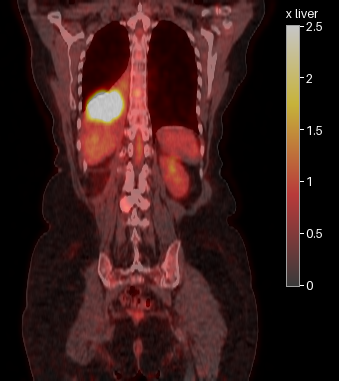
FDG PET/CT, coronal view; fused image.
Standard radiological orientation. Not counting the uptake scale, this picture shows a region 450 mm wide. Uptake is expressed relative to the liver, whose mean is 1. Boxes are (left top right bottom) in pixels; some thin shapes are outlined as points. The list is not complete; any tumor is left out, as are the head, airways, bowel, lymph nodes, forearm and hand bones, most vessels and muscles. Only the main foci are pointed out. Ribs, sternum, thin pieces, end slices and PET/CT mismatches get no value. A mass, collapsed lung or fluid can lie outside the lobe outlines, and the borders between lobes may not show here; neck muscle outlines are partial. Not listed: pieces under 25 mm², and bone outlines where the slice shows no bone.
The plane lies in the back part of the trunk.
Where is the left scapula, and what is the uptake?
Outline 213,25 219,33 213,34 211,52 216,53 216,58 208,96 209,47 201,31 202,28 204,31 210,31 and (218 6 230 18); about 0.4 x liver.
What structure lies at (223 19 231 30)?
Left humerus.
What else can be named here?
Left gluteus medius: (179 250 187 274)
Left paraspinal muscles: (140 187 173 261) and (143 0 157 18); about 0.3 x liver
Left iliac bone: (162 240 180 286); about 0.6 x liver
Right gluteus maximus: (67 262 110 364); about 0.3 x liver
Spleen: (157 125 199 165); about 0.8 x liver
Left gluteus maximus: (176 265 223 380); about 0.2 x liver
Upper lobe of the left lung: (151 22 193 55); about 0.2 x liver
Lower lobe of the left lung: (148 37 197 133); about 0.3 x liver
Left kidney: (160 156 189 196); about 1.0 x liver
Lower lobe of the right lung: outline 117,72 124,72 124,77 126,80 124,77 122,80 115,80 114,83 112,83 109,87 109,90 106,90 105,84 107,84 112,75 116,75
Right scapula: outline 50,12 59,12 60,24 64,31 68,31 69,34 82,34 80,40 75,40 69,47 71,96 74,100 74,108 70,105 68,47 59,25 49,21; about 0.4 x liver
Upper lobe of the right lung: (83 22 129 96); about 0.3 x liver
Liver: (83 125 119 165); mean uptake on this slice 1.1 times the whole liver's mean
Left ribs: (151 22 157 27) and (188 31 193 40) and (147 34 150 40) and (195 50 198 55) and (198 62 201 71) and (198 78 201 86) and (197 91 200 99) and (196 106 199 115) and (198 125 202 133) and (149 128 151 133) and (201 147 203 155) and (200 169 202 177)
Sacrum: outline 135,256 137,256 143,269 156,269 158,265 159,271 163,275 161,286 150,274 142,274 140,283 126,283 130,275 121,274 119,278 121,283 118,283 117,286 108,286 108,278 112,272 118,272 119,269 125,272 126,269 130,269; about 0.6 x liver
Right ribs: (120 22 124 24) and (129 31 131 40) and (86 34 91 43) and (80 50 84 58) and (79 62 82 68) and (78 75 81 83) and (78 87 80 96) and (79 103 81 111) and (77 119 79 127) and (124 128 127 133) and (77 141 79 149) and (120 147 126 155) and (83 162 85 171)
Middle lobe of the right lung: (83 97 87 124) and (112 81 119 86) and (124 91 126 99)
Right iliac bone: (98 253 110 283); about 0.5 x liver
Vertebrae (parts of 17 levels): (138 3 141 15) and (130 12 149 21) and (128 22 134 27) and (143 22 149 30) and (131 34 146 49) and (131 50 145 61) and (131 59 145 74) and (130 75 145 86) and (130 87 145 99) and (130 100 147 111) and (130 112 147 127) and (129 128 136 140) and (140 128 148 140) and (127 144 132 155) and (144 144 148 155) and (119 162 133 186) and (139 166 150 186) and (123 178 129 189) and (142 178 149 193) and (125 190 144 211) and (120 197 124 211) and (145 200 149 208) and (127 209 145 224) and (146 219 148 224) and (131 228 140 243) and (134 247 137 255); about 0.8 x liver
Left clavicle: (203 9 210 15) and (215 9 217 15)
Right paraspinal muscles: (97 190 131 264) and (119 0 135 18); about 0.3 x liver
Increased uptake in the chest, right of the midline, next to the middle lobe of the right lung and the upper lobe of the right lung covers (86 87 124 121) (peak above the display maximum of 2.5 x liver).